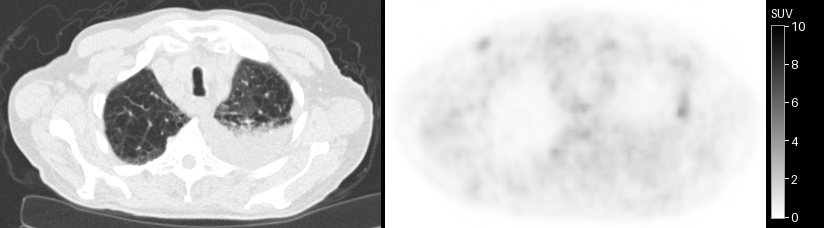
[18F]FDG PET/CT, transverse slice (lung window); CT on the left, PET in inverted gray scale on the right.
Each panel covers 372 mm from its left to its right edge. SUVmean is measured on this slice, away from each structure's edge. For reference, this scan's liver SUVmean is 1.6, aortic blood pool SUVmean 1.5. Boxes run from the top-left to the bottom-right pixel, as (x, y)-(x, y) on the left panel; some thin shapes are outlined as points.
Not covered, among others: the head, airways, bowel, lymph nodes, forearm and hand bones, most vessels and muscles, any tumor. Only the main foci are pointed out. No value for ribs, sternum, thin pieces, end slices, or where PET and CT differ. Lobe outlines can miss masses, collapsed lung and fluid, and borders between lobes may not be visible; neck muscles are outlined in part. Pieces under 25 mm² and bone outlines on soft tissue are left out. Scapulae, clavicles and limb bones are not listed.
The slice passes through the chest.
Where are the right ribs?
Outline (153, 40) (157, 40) (158, 45) (148, 62) (130, 76) (118, 80) (121, 71) (139, 53) (144, 53) and (94, 95)-(104, 116) and (97, 132)-(107, 153) and outline (169, 144) (173, 150) (170, 158) (151, 170) (145, 168) (138, 173) (123, 174) (115, 169) (125, 166) (144, 166) (161, 157).
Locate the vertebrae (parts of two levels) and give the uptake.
At (172, 120)-(205, 148) and outline (182, 150) (187, 150) (181, 157) (183, 169) (194, 168) (197, 158) (191, 152) (199, 152) (203, 161) (221, 170) (222, 176) (202, 174) (188, 186) (188, 191) (186, 181) (173, 171) (159, 176) (152, 174) (157, 167) (170, 163); SUVmean 1.7.
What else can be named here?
Left ribs: (239, 30)-(268, 60) and (292, 83)-(302, 105) and (292, 113)-(304, 140) and (205, 149)-(234, 171) and (252, 158)-(285, 177)
Right deep back muscles: (151, 174)-(184, 197); SUVmean 1.0
Right upper lobe: (103, 67)-(188, 165); SUVmean 0.4, well below the liver
Sternum: (167, 20)-(232, 40)
Left deep back muscles: (194, 177)-(225, 200); SUVmean 1.1
Left upper lobe: (214, 58)-(293, 136); SUVmean 0.6, well below the liver
There is a focus of increased uptake in the chest, left of the midline, next to the left upper lobe and a left rib (peak SUV 3.5 in this picture), at (292, 102)-(301, 116).